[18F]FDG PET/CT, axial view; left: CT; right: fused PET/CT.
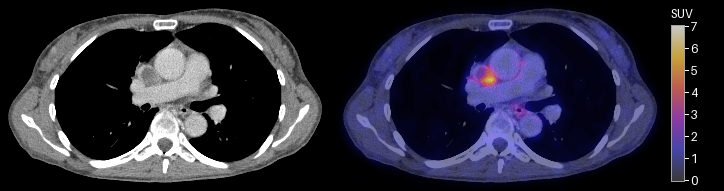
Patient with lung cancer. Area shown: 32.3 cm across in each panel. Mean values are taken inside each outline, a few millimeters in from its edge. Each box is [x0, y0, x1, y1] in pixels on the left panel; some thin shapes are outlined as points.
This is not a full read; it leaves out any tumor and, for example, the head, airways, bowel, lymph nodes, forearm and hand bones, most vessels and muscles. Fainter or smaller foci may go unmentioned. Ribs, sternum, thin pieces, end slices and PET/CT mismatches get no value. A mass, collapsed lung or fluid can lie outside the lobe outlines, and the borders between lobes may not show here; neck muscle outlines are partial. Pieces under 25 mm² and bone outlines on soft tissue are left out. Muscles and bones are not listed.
Chest.
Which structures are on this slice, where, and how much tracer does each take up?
Structures:
Left lower lobe: [194, 115, 270, 159]; SUVmean 0.4
Right lower lobe: [56, 105, 150, 158]; SUVmean 0.3
Right middle lobe: [86, 77, 98, 88]
Left upper lobe: [177, 23, 279, 127]; SUVmean 0.3
Right upper lobe: [56, 29, 172, 110]; SUVmean 0.2
Aorta: [154, 46, 184, 77] and [185, 114, 207, 136]; SUVmean 1.3
Pulmonary artery: [136, 54, 210, 102] and [211, 106, 225, 120]; SUVmean 1.3
A focus of increased uptake lies in the chest, near the midline, next to the pulmonary artery and the aorta, at [141, 66, 160, 84]; peak SUV 6.0 in this picture.